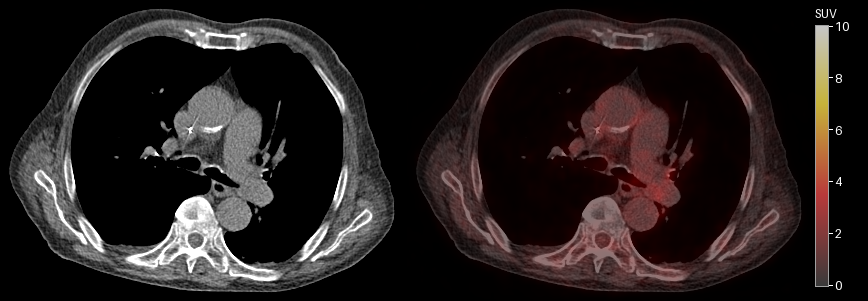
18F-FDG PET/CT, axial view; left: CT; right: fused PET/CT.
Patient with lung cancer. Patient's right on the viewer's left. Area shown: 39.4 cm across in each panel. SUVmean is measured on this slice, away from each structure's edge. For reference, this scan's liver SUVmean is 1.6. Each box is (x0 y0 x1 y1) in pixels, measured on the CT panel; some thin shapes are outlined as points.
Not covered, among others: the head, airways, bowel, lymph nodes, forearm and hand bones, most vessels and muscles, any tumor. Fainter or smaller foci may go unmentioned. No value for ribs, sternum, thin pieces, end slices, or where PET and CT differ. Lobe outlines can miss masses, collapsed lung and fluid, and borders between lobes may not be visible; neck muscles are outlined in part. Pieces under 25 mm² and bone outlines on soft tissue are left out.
Thoracic level.
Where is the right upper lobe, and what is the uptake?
At (71 37 233 222); SUVmean 0.2, well below the liver.
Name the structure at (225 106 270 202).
Pulmonary artery, SUVmean 1.2, below the liver.
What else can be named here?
Right ribs: outline 112,52 111,56 91,77 81,99 74,105 75,95 86,74 95,64 108,57 and (65 158 74 199) and (80 218 102 251) and outline 173,224 176,229 175,239 158,258 155,266 135,264 128,260 132,255 155,248 166,238
Left deep back muscles: (195 260 225 282); SUVmean 0.8
Left upper lobe: (232 44 341 233); SUVmean 0.2, well below the liver
Left ribs: (316 68 344 111) and (334 169 345 208) and outline 322,226 325,226 325,233 322,235 321,240 304,259 299,260 309,238 and outline 219,229 226,247 235,258 255,269 276,272 276,277 254,279 231,274 229,263 215,244
Sternum: (202 31 242 48)
Left lower lobe: (225 205 311 265); SUVmean 0.4, well below the liver
Left scapula: outline 364,210 368,210 371,214 371,218 366,223 347,233 328,253 313,258 327,249 339,233
Vertebrae (parts of two levels): outline 199,198 207,201 216,220 211,245 221,255 227,268 225,271 214,267 202,254 191,256 185,251 160,264 163,255 179,240 177,214 188,220 198,220 and (177 200 190 213) and (186 257 194 271); SUVmean 1.2
Aorta: (189 88 233 127) and (217 197 251 231); SUVmean 1.2, below the liver
Right lower lobe: (92 172 210 245); SUVmean 0.3, well below the liver
Right deep back muscles: (159 258 185 276); SUVmean 0.8
Right scapula: outline 39,170 53,182 56,203 64,219 73,229 82,233 85,242 62,221 53,196 35,179 35,173; SUVmean 0.9